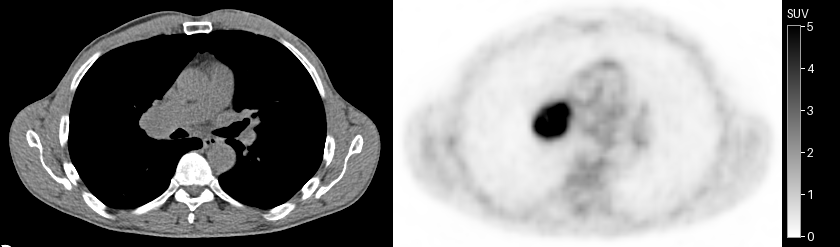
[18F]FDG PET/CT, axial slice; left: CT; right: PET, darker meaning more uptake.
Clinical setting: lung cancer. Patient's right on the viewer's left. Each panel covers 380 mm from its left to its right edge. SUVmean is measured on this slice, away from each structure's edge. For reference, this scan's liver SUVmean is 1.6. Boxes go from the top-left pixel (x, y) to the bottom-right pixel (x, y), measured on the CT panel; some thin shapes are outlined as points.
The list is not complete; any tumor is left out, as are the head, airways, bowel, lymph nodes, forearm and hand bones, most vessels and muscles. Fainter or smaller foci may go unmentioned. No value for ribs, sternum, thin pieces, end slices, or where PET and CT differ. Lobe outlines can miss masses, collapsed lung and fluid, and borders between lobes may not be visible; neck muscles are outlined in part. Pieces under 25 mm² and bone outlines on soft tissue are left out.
Chest.
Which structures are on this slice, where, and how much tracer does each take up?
| Structure | Location | Uptake |
|---|---|---|
| left lower lobe | (219, 131) to (325, 208) | SUVmean about 0.4, well below the liver |
| right lower lobe | (71, 138) to (201, 208) | SUVmean about 0.5, well below the liver |
| left upper lobe | (200, 31) to (325, 131) | SUVmean about 0.4, well below the liver |
| right upper lobe | (69, 34) to (204, 151) | SUVmean about 0.4, well below the liver |
| aorta | (177, 69) to (205, 99) and (206, 143) to (236, 173) | SUVmean about 1.2, below the liver |
| pulmonary artery | (168, 65) to (233, 127) and (245, 125) to (256, 142) | SUVmean about 1.3, below the liver |
| left deep back muscles | (197, 203) to (241, 225) | SUVmean about 1.1 |
| right deep back muscles | (151, 203) to (187, 224) | SUVmean about 0.9 |
| left scapula | outline (358, 135) (362, 139) (361, 149) (349, 156) (341, 177) (317, 197) (318, 189) (328, 185) (341, 173) (350, 145) | - |
| right scapula | outline (30, 130) (39, 139) (44, 163) (54, 175) (66, 178) (71, 188) (69, 189) (57, 181) (44, 167) (39, 150) (35, 146) (31, 146) (27, 140) (26, 135) | - |
| sternum | (183, 21) to (211, 34) | - |
| vertebrae (parts of three levels) | (176, 154) to (213, 185) and (176, 189) to (187, 196) and (202, 189) to (211, 196) and (176, 195) to (213, 210) and (188, 212) to (193, 222) | - |
| right ribs | (71, 54) to (98, 90) and (60, 117) to (68, 145) and (65, 165) to (78, 184) and outline (173, 179) (177, 185) (176, 189) (163, 203) (151, 209) (139, 210) (142, 206) (147, 205) (163, 194) and (83, 194) to (111, 218) | - |
| left ribs | outline (285, 43) (296, 49) (305, 58) (305, 61) (312, 66) (324, 96) (320, 94) (308, 69) (286, 47) and (323, 137) to (333, 165) and (302, 179) to (318, 199) and (211, 179) to (238, 205) and (265, 203) to (293, 219) | - |
A focus of increased uptake lies in the right lung field, in or next to the right upper lobe, at (139, 100) to (177, 140); peak over SUV 5, where the scale ends.